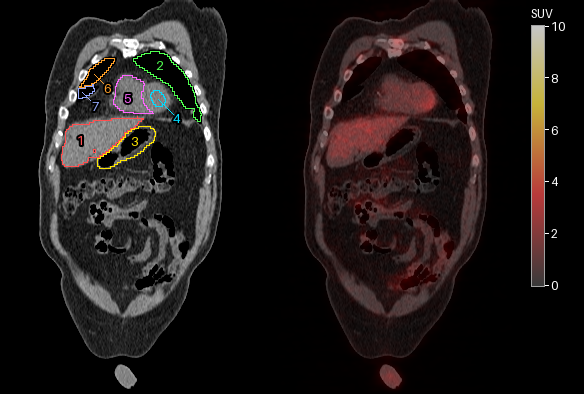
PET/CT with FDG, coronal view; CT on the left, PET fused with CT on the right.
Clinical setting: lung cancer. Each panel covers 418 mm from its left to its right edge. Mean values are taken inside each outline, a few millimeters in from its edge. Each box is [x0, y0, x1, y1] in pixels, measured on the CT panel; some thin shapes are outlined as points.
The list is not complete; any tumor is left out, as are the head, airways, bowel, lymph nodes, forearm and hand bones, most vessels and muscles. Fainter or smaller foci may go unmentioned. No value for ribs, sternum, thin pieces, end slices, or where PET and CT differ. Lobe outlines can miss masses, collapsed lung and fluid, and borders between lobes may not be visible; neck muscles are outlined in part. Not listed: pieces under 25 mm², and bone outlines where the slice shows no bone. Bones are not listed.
The plane lies in the front part of the trunk.
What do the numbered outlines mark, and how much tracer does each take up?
1: liver, mean SUV 1.9
2: upper lobe of the left lung, mean SUV 0.4, well below the liver
3: stomach with its contents, mean SUV 0.4, well below the liver
4: left ventricle, mean SUV 2.0, similar to the liver
5: right ventricle, mean SUV 1.2, below the liver
6: upper lobe of the right lung, mean SUV 0.4, well below the liver
7: middle lobe of the right lung
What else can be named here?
Heart muscle: [142, 83, 171, 112]; mean SUV 1.7, similar to the liver